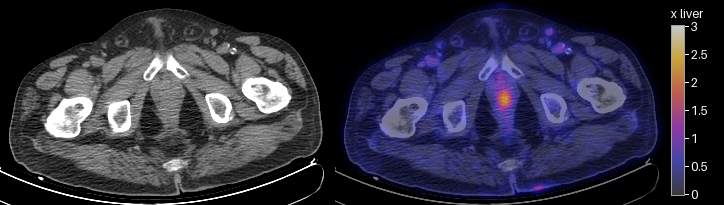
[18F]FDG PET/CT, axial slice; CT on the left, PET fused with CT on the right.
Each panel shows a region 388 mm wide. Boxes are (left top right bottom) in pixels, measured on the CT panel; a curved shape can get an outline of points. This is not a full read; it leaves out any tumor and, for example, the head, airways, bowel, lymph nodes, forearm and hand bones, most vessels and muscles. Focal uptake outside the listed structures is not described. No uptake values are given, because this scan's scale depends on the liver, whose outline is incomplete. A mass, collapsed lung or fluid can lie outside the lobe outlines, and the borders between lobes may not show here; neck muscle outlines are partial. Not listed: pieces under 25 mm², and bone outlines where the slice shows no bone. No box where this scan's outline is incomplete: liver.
The slice passes through the pelvis.
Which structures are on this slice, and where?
[{"structure": "left gluteus maximus", "location": "(195 115 299 175)"}, {"structure": "right gluteus maximus", "location": "(42 142 158 184)"}, {"structure": "left iliopsoas", "location": "(238 55 259 75)"}, {"structure": "right iliopsoas", "location": "(65 69 91 92)"}, {"structure": "left ischium", "location": "(205 93 231 123)"}, {"structure": "left pubic bone", "location": "(167 55 187 78)"}, {"structure": "right ischium", "location": "(107 100 130 132)"}, {"structure": "right pubic bone", "location": "(143 57 161 80)"}, {"structure": "coccyx or lowest sacrum", "location": "(166 160 183 170)"}, {"structure": "left femur", "location": "(242 77 289 112)"}, {"structure": "right femur", "location": "(45 96 92 137)"}]